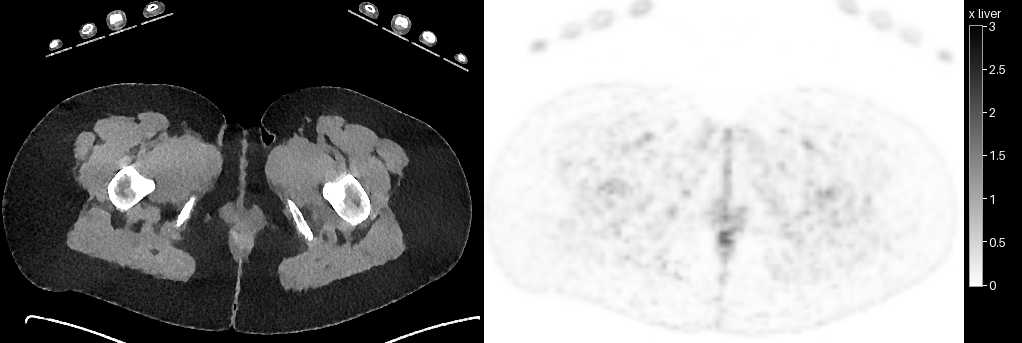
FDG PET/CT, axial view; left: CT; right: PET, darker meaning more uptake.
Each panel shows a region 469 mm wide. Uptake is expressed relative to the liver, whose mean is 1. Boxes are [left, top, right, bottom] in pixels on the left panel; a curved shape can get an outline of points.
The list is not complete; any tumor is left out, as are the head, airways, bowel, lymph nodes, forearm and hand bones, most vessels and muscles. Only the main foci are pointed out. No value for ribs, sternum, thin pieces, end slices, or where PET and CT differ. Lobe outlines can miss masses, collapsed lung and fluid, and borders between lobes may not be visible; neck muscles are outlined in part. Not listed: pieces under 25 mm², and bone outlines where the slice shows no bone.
Pelvis.
Left gluteus maximus, [283, 221, 399, 288], mean uptake 0.2 times the liver's. Right gluteus maximus [81, 210, 191, 275]: mean uptake 0.2 times the liver's. Left inferior pubic (ischiopubic) ramus and ischium at outline 288,201 292,201 300,212 311,231 311,239 307,239 299,230 295,218 288,208. Right inferior pubic (ischiopubic) ramus and ischium at [178, 200, 192, 223]. The left femur is at [324, 174, 370, 223], mean uptake 0.4 times the liver's. Right femur, [107, 165, 154, 210], mean uptake 0.5 times the liver's.